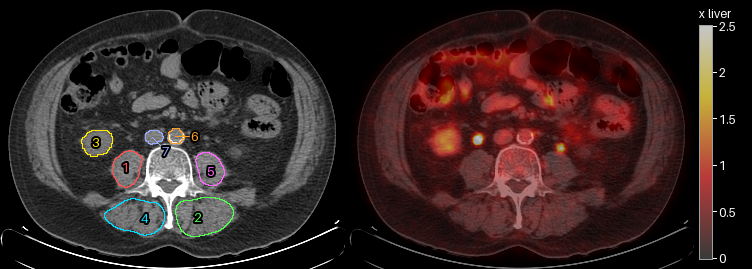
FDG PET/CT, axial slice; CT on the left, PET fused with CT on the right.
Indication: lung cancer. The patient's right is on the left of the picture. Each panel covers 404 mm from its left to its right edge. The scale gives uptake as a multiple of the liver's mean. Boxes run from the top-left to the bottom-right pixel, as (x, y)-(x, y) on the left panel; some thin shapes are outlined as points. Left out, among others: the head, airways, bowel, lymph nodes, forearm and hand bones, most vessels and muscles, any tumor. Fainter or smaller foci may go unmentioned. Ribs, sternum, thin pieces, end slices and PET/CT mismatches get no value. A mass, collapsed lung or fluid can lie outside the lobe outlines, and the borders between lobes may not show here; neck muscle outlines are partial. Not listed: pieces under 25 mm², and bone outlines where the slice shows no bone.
The slice passes through the abdomen.
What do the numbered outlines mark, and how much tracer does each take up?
1: right psoas, mean uptake 0.3 times the liver's
2: left deep back muscles, mean uptake 0.3 times the liver's
3: right kidney, mean uptake 1.3 times the liver's
4: right deep back muscles, mean uptake 0.3 times the liver's
5: left psoas, mean uptake 0.3 times the liver's
6: aorta
7: inferior vena cava, mean uptake 0.8 times the liver's
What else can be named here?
Left kidney: (233, 149)-(240, 154)
Vertebra: outline (162, 145) (183, 150) (187, 154) (192, 181) (202, 190) (194, 195) (176, 195) (172, 199) (169, 228) (165, 226) (167, 205) (161, 195) (128, 192) (144, 182) (148, 156); mean uptake 0.6 times the liver's
There is also increased uptake at (125, 135)-(133, 144) (peak above 2.5 times the liver's mean, the top of the scale).